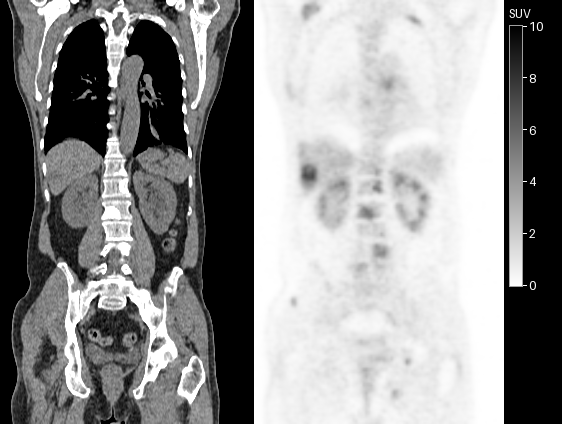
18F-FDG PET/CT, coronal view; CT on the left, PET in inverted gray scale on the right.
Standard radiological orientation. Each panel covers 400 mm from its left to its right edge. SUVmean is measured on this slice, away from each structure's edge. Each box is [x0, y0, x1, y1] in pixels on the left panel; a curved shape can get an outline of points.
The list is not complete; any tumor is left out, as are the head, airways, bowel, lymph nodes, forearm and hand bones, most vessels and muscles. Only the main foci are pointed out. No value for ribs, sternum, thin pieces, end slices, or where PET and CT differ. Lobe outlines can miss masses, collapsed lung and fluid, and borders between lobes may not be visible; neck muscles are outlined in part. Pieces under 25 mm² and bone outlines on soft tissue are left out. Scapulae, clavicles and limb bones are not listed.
The plane lies in the back part of the trunk.
| Structure | Location | Uptake |
|---|---|---|
| left kidney | [133, 171, 176, 234] | SUVmean 2.7 |
| right kidney | [62, 174, 97, 226] | SUVmean 2.8 |
| liver | [46, 139, 100, 194] | SUVmean 2.2 |
| left lower lobe | [133, 81, 185, 155] | SUVmean 0.6 |
| right lower lobe | [45, 54, 108, 155] | SUVmean 0.6 |
| left upper lobe | [127, 21, 182, 119] | SUVmean 0.5 |
| right upper lobe | [56, 21, 104, 72] | SUVmean 0.4 |
| spleen | [142, 148, 187, 183] | SUVmean 1.7 |
| stomach | [139, 148, 162, 160] | SUVmean 1.3 |
| aorta | [120, 56, 143, 151] | SUVmean 1.7 away from the focus |
| left deep back muscles | [125, 0, 140, 10] | SUVmean 1.2 |
| right deep back muscles | [99, 0, 114, 10] | SUVmean 0.9 |
| right gluteus maximus | [22, 311, 47, 421] | SUVmean 0.6 |
| left gluteus medius | [171, 276, 204, 354] | SUVmean 0.6 |
| right gluteus medius | [36, 266, 65, 331] | SUVmean 0.6 |
| left gluteus minimus | outline 169,311 173,315 173,327 187,349 185,354 180,352 166,327 166,313 | SUVmean 0.8 |
| left psoas | [130, 203, 152, 282] | SUVmean 0.8 |
| left iliacus | [154, 287, 160, 301] | - |
| right psoas | [79, 201, 101, 262] | SUVmean 0.7 |
| left hip bone | outline 175,266 181,268 182,275 179,276 177,281 176,294 172,297 169,294 166,298 165,329 177,352 165,364 165,367 158,371 153,380 148,380 144,383 140,397 134,399 133,388 143,380 150,344 150,328 143,320 145,302 148,297 147,293 154,307 162,308 164,305 164,289 171,284 169,278 | SUVmean 1.0 |
| right hip bone | outline 57,263 64,263 72,278 72,292 78,291 79,318 74,325 74,339 77,343 80,362 79,376 83,384 88,388 86,397 75,395 66,384 64,370 68,360 63,354 63,349 67,339 65,317 68,303 68,287 61,270 57,267 | SUVmean 0.9 |
| sacrum | [79, 278, 147, 318] | SUVmean 1.4 |
| vertebrae (parts of 16 levels) | [118, 0, 123, 5] and [112, 6, 128, 14] and [96, 9, 115, 22] and [123, 13, 138, 22] and [108, 21, 126, 40] and [106, 41, 124, 55] and [106, 56, 121, 68] and [108, 69, 117, 83] and [110, 84, 115, 85] and [109, 139, 115, 140] and [106, 143, 119, 157] and [104, 159, 125, 175] and [101, 178, 129, 196] and [101, 201, 131, 219] and [101, 221, 132, 239] and [101, 242, 129, 260] and [92, 263, 105, 273] and [120, 265, 130, 273] and [108, 272, 121, 277] | SUVmean 1.8 away from the foci |
| right ribs | [101, 23, 106, 31] and [64, 26, 72, 35] and [56, 43, 61, 53] and [51, 62, 56, 70] and [48, 83, 52, 91] and [46, 98, 49, 108] and [43, 118, 47, 127] and [41, 139, 42, 147] and [43, 163, 45, 173] and [45, 189, 49, 198] | - |
| left ribs | [139, 13, 163, 25] and [128, 26, 132, 33] and [172, 36, 177, 46] and [178, 54, 182, 63] and [180, 69, 184, 80] and [181, 88, 185, 97] and [182, 103, 185, 113] and [183, 122, 187, 132] and [188, 146, 190, 157] and [189, 174, 190, 185] and [188, 206, 190, 213] | - |
On PET there is increased uptake at [142, 176, 148, 185], [159, 182, 163, 188] and [167, 195, 170, 200], in or next to the left kidney (brightest of these: peak SUV 4.5 in this picture). On PET there is increased uptake at [80, 180, 90, 187], in or next to the right kidney (peak SUV 4.9 in this picture).
There is a focus of increased uptake in the spine (peak SUV 5.2 in this picture), at [107, 208, 118, 217]. A focus of increased uptake lies in the spine, at [119, 182, 125, 190]; peak SUV 5.1 in this picture. There is a focus of increased uptake at the edge of the spine (peak SUV 4.5 in this picture), at [123, 250, 130, 254]. A focus of increased uptake lies in the aorta, at [133, 83, 135, 87]; peak SUV 4.2 in this picture. A focus of increased uptake lies at the level of the lower neck, 11 cm right of the midline, at [48, 6, 63, 18]; peak SUV 4.0 in this picture. At the edge of a vertebra, degenerative change or muscle can take up FDG; infection, inflammation or a tumor can look the same.
Further areas of uptake in the abdomen or pelvis: [47, 165, 62, 185]; peak SUV 7.0 in this picture.